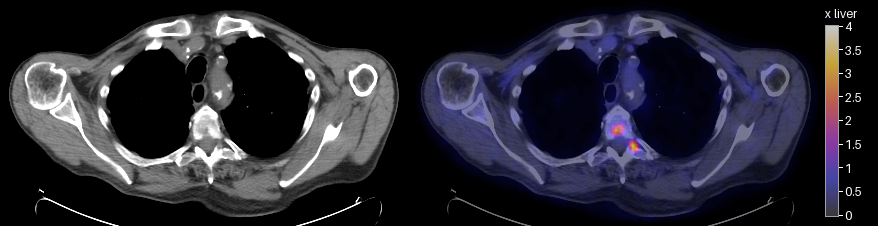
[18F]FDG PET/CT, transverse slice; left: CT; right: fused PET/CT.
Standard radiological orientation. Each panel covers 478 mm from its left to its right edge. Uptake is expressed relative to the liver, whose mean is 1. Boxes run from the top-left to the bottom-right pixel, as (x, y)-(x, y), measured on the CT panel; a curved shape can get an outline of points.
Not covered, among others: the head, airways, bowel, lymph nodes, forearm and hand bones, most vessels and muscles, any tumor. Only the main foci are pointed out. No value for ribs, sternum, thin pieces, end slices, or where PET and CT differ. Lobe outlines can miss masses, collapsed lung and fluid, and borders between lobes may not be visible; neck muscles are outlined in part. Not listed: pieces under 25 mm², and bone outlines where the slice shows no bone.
Chest.
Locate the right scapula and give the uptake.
Outline (66, 93) (70, 94) (87, 139) (96, 149) (114, 160) (125, 171) (130, 182) (94, 151) (74, 125) (51, 113) (50, 110); mean uptake 0.5 times the liver's.
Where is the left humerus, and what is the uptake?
At (349, 63)-(377, 95); mean uptake 0.2 times the liver's.
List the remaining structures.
Right upper lobe: (108, 50)-(193, 157); mean uptake 0.1 times the liver's
Vertebrae (parts of three levels): (196, 106)-(215, 117) and (193, 117)-(220, 139) and (176, 147)-(237, 166) and (206, 162)-(211, 166) and (208, 176)-(212, 182)
Left clavicle: (216, 17)-(252, 34); mean uptake 0.3 times the liver's
Right deep back muscles: (176, 160)-(206, 181); mean uptake 0.3 times the liver's
Right clavicle: (147, 20)-(189, 36); mean uptake 0.2 times the liver's
Left scapula: outline (340, 124) (336, 136) (323, 144) (316, 157) (299, 175) (299, 180) (282, 185) (280, 181) (288, 180) (291, 175) (297, 174) (317, 152) (328, 126) (336, 127)
Left ribs: (249, 30)-(263, 38) and (289, 53)-(302, 62) and (305, 70)-(314, 81) and (312, 87)-(318, 101) and (300, 110)-(313, 139) and (224, 138)-(239, 153)
Right humerus: (25, 62)-(65, 109); mean uptake 0.2 times the liver's
Aorta: (215, 73)-(228, 103)
Left deep back muscles: (216, 160)-(246, 182); mean uptake 0.3 times the liver's
Right ribs: (146, 43)-(160, 50) and (111, 66)-(122, 75) and (101, 87)-(108, 97) and (99, 109)-(107, 129) and outline (189, 144) (180, 156) (168, 162) (147, 165) (130, 161) (117, 148) (119, 145) (144, 159) (157, 159) (175, 153)
Left upper lobe: (222, 39)-(307, 154); mean uptake 0.1 times the liver's
A focus of increased uptake lies in the chest, left of the midline, next to the spine and a left rib, at (215, 139)-(226, 149); peak uptake 3.3 times the liver's mean. Focal uptake in the spine, at (200, 126)-(209, 133): peak uptake 2.9 times the liver's mean. At the edge of a vertebra, degenerative change or muscle can take up FDG; infection, inflammation or a tumor can look the same.